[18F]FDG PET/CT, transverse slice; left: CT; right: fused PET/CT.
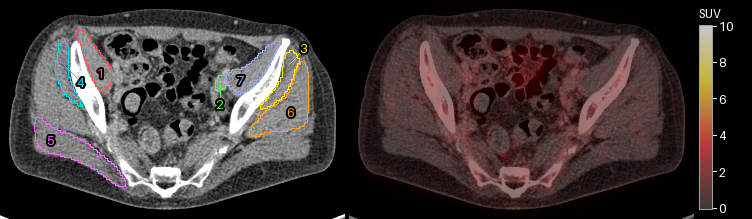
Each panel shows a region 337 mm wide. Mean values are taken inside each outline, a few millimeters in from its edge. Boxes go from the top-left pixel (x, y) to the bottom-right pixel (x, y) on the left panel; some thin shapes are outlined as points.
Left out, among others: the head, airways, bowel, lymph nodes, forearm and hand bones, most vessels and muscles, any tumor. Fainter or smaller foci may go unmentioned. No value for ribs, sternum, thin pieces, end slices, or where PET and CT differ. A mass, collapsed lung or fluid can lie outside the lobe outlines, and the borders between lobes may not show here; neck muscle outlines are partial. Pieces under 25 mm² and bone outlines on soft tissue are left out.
Pelvic level.
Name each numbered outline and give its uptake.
1: right iliopsoas muscle, mean SUV 0.7
2: left external iliac vein
3: left gluteus minimus, mean SUV 0.6
4: right gluteus minimus, mean SUV 0.7
5: right gluteus maximus, mean SUV 0.5
6: left gluteus medius, mean SUV 0.7
7: left iliopsoas muscle, mean SUV 0.6
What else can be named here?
Left external iliac artery: (221, 67) to (228, 74)
Right external iliac artery: (112, 61) to (119, 68)
Right external iliac vein: (114, 69) to (122, 83)
Left gluteus maximus: outline (303, 126) (307, 149) (301, 156) (257, 160) (222, 182) (209, 185) (209, 175) (217, 167) (252, 143) (284, 137); mean SUV 0.6
Right gluteus medius: (34, 44) to (90, 132); mean SUV 0.7
Left iliac bone: outline (283, 38) (290, 42) (282, 57) (276, 85) (247, 120) (231, 132) (235, 103) (265, 76); mean SUV 1.4
Right iliac bone: (71, 41) to (105, 132); mean SUV 1.5
Sacrum: outline (120, 158) (140, 177) (150, 177) (152, 167) (176, 167) (180, 179) (185, 181) (205, 164) (212, 160) (213, 163) (202, 185) (186, 183) (178, 186) (170, 196) (163, 197) (145, 183) (131, 185) (121, 171); mean SUV 1.3